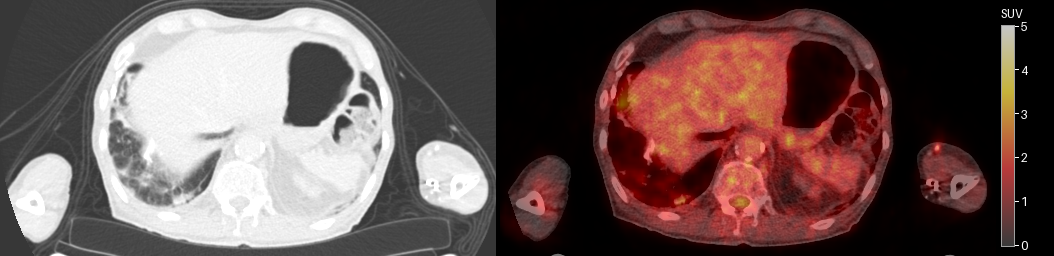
PET/CT with FDG, axial slice (lung window); left: CT; right: fused PET/CT.
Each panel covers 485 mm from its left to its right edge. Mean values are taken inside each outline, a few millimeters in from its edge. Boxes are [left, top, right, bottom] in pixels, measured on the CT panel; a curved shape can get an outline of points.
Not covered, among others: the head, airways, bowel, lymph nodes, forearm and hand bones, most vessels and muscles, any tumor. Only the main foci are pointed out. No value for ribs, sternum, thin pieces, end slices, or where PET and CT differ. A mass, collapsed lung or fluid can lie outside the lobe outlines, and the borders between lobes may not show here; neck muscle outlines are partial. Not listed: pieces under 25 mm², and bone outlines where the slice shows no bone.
Lower chest and upper abdomen.
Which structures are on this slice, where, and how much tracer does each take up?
Structures:
Left kidney: [293, 172, 319, 196]
Liver: [130, 32, 299, 167]; mean SUV 2.1
Lower lobe of the left lung: [360, 72, 381, 107] and [374, 142, 381, 153]
Lower lobe of the right lung: outline 125,82 125,113 130,127 144,140 142,156 148,162 153,160 160,168 181,177 196,168 211,152 221,149 209,184 189,204 175,207 146,204 120,181 108,148 108,126 117,89 and [202, 131, 229, 139]; mean SUV 1.0
Spleen: [300, 151, 363, 190]; mean SUV 1.8
Stomach with its contents: [254, 38, 356, 151]; mean SUV 0.7
Aorta: [234, 134, 264, 158]; mean SUV 2.0
IVC: [194, 117, 227, 130]; mean SUV 1.9
Left paraspinal muscles: [245, 217, 306, 239]; mean SUV 1.0
Right paraspinal muscles: [182, 211, 232, 235]; mean SUV 1.2
Left humerus: [450, 174, 477, 198]; mean SUV 0.5
Right humerus: [16, 191, 44, 214]; mean SUV 0.9
Vertebra: [213, 162, 266, 225]; mean SUV 1.9
Right ribs: [116, 47, 133, 68] and [100, 91, 107, 107] and [100, 129, 105, 147] and [111, 175, 125, 201] and [157, 212, 178, 219]
Left ribs: [380, 88, 386, 105] and [384, 132, 389, 147] and [362, 174, 375, 199] and [265, 197, 272, 210] and [313, 219, 333, 228]